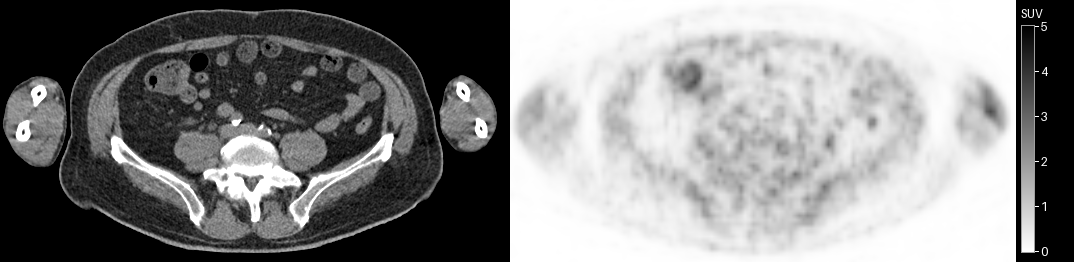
[18F]FDG PET/CT, axial view; CT on the left, PET in inverted gray scale on the right.
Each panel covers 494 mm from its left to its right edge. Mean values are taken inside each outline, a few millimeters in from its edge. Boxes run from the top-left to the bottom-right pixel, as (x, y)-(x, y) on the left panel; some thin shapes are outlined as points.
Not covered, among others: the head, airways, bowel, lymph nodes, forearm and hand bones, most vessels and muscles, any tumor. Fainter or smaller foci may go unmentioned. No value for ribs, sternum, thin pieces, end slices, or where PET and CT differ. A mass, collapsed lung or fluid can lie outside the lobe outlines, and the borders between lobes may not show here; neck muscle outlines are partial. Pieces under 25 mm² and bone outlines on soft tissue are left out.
Level of the iliac crests.
| Structure | Location | Uptake |
|---|---|---|
| left iliac artery | (260, 125)-(274, 136) | - |
| right iliac artery | (231, 113)-(242, 125) | - |
| left common iliac vein | (238, 123)-(262, 136) | - |
| right common iliac vein | (220, 123)-(236, 138) | - |
| left deep back muscles | (260, 200)-(291, 236) | SUVmean 1.0 |
| right deep back muscles | (206, 197)-(248, 236) | SUVmean 0.7 |
| left gluteus medius | outline (375, 162) (382, 167) (370, 184) (343, 196) (325, 209) (315, 209) (315, 200) (326, 189) | SUVmean 0.9 |
| right gluteus medius | outline (123, 166) (131, 166) (173, 188) (182, 199) (183, 209) (177, 209) (171, 202) (129, 181) (121, 172) | SUVmean 0.8 |
| left psoas | (280, 131)-(323, 167) | SUVmean 1.3 |
| right psoas | (175, 133)-(219, 168) | SUVmean 1.4 |
| left ilium | outline (388, 133) (393, 134) (390, 156) (377, 159) (323, 188) (310, 205) (307, 221) (300, 227) (289, 206) (308, 188) (311, 180) (353, 165) (370, 153) | SUVmean 1.6 |
| right ilium | outline (112, 136) (119, 137) (147, 165) (190, 186) (203, 206) (199, 225) (192, 221) (188, 205) (171, 185) (128, 162) (118, 162) (112, 156) | SUVmean 1.4 |
| vertebrae (parts of two levels) | (223, 136)-(273, 155) and outline (232, 165) (278, 166) (296, 176) (299, 182) (297, 186) (271, 185) (269, 190) (264, 190) (257, 203) (259, 218) (252, 221) (251, 205) (243, 196) (237, 198) (241, 189) (236, 182) (231, 186) (231, 197) (227, 184) (220, 188) (213, 179) (204, 178) (209, 169) (227, 169) and (232, 185)-(237, 190) | SUVmean 1.6 |